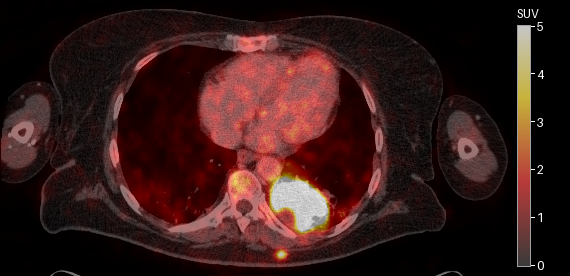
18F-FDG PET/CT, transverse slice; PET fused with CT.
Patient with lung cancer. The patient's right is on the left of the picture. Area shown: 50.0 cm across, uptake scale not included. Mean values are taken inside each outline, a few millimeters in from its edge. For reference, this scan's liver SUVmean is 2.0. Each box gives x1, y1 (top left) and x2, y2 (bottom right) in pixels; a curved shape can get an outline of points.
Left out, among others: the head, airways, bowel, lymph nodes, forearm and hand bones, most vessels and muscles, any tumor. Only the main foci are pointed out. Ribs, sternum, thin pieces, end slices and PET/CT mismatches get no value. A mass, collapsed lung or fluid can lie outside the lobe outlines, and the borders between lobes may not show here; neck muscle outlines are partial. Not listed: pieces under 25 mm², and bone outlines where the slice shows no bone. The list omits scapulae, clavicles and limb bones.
Chest.
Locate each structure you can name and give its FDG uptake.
Outlined structures:
Lower lobe of the left lung: x1=284 y1=142 x2=373 y2=227; mean SUV 0.8, below the liver
Lower lobe of the right lung: x1=118 y1=118 x2=236 y2=223; mean SUV 0.8, below the liver
Middle lobe of the right lung: x1=118 y1=45 x2=231 y2=144; mean SUV 0.4, well below the liver
Upper lobe of the left lung: x1=309 y1=70 x2=374 y2=151; mean SUV 0.5, well below the liver
Heart muscle: outline 314,55 325,56 336,67 339,78 336,101 327,121 314,137 286,147 280,142 310,127 320,115 331,89 329,68 320,61 304,64 294,73 280,97 263,110 259,121 252,108 261,93 286,68; mean SUV 1.4, below the liver
Left atrium: x1=249 y1=124 x2=279 y2=146; mean SUV 1.8, similar to the liver
Right atrium: x1=200 y1=85 x2=248 y2=144; mean SUV 1.2, below the liver
Left ventricle: x1=260 y1=62 x2=330 y2=141; mean SUV 1.4, below the liver
Right ventricle: x1=218 y1=53 x2=299 y2=109; mean SUV 1.3, below the liver
Aorta: x1=257 y1=156 x2=280 y2=180; mean SUV 1.7, similar to the liver
IVC: x1=212 y1=135 x2=240 y2=147
Left paraspinal muscles: x1=246 y1=222 x2=287 y2=248; mean SUV 0.8
Right paraspinal muscles: x1=197 y1=221 x2=237 y2=240; mean SUV 0.7
Sternum: x1=234 y1=36 x2=265 y2=50
Vertebrae (parts of two levels): x1=215 y1=170 x2=263 y2=226 and x1=238 y1=218 x2=248 y2=231
Right ribs: x1=137 y1=51 x2=157 y2=69 and x1=114 y1=93 x2=122 y2=117 and x1=109 y1=139 x2=117 y2=164 and x1=120 y1=185 x2=139 y2=212 and outline 226,194 229,204 211,225 190,231 167,229 191,224 204,218 222,202
Left ribs: x1=361 y1=84 x2=374 y2=111 and x1=375 y1=128 x2=382 y2=149 and x1=369 y1=168 x2=379 y2=195 and outline 263,198 272,214 294,233 294,237 284,235 272,228 259,205 and x1=331 y1=213 x2=357 y2=235
Increased uptake in the chest, left of the midline, next to the lower lobe of the left lung and a left rib covers x1=269 y1=173 x2=329 y2=233 (peak above the display maximum of SUV 5).